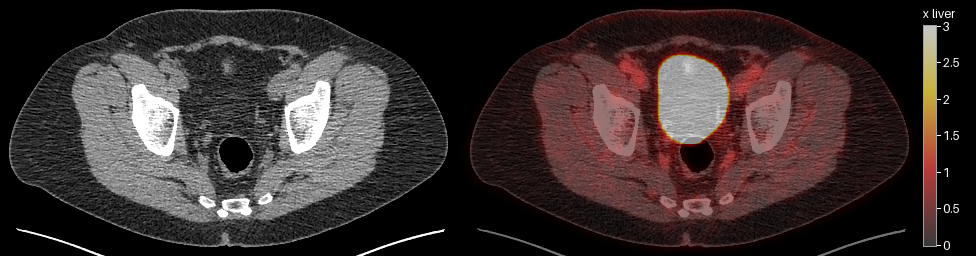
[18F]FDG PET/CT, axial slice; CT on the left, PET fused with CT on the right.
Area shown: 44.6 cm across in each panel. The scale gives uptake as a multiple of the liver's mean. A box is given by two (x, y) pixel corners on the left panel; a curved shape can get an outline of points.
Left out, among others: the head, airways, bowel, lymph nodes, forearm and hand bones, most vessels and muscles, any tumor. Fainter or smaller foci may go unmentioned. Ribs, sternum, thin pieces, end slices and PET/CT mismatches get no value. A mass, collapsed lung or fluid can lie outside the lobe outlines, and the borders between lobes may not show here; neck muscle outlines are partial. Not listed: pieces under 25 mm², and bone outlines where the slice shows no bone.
The slice passes through the pelvis.
[{"structure": "urinary bladder", "location": "(225, 64)-(230, 71)"}, {"structure": "left external iliac or femoral artery", "location": "(289, 62)-(300, 75)"}, {"structure": "right external iliac or femoral artery", "location": "(159, 61)-(171, 72)"}, {"structure": "left external iliac or femoral vein", "location": "(269, 71)-(289, 100)", "uptake": "mean uptake 0.7 times the liver's"}, {"structure": "right external iliac or femoral vein", "location": "(170, 68)-(188, 89)", "uptake": "mean uptake 0.9 times the liver's"}, {"structure": "left gluteus maximus", "location": "outline (373, 145) (374, 160) (359, 180) (282, 215) (272, 215) (267, 210) (299, 179) (328, 170)", "uptake": "mean uptake 0.3 times the liver's"}, {"structure": "right gluteus maximus", "location": "outline (89, 151) (150, 178) (172, 182) (200, 207) (200, 215) (194, 220) (179, 217) (162, 207) (142, 203) (112, 189) (96, 177) (90, 166)", "uptake": "mean uptake 0.3 times the liver's"}, {"structure": "left gluteus medius", "location": "(318, 73)-(385, 166)", "uptake": "mean uptake 0.3 times the liver's"}, {"structure": "right gluteus medius", "location": "(73, 76)-(128, 161)", "uptake": "mean uptake 0.3 times the liver's"}, {"structure": "left gluteus minimus", "location": "(320, 76)-(348, 147)", "uptake": "mean uptake 0.4 times the liver's"}, {"structure": "right gluteus minimus", "location": "outline (113, 82) (120, 87) (129, 121) (145, 150) (127, 143) (113, 120) (109, 103)", "uptake": "mean uptake 0.4 times the liver's"}, {"structure": "left iliopsoas", "location": "(287, 53)-(339, 96)", "uptake": "mean uptake 0.4 times the liver's"}, {"structure": "right iliopsoas", "location": "(122, 57)-(174, 100)", "uptake": "mean uptake 0.4 times the liver's"}, {"structure": "left ilium", "location": "(284, 81)-(329, 153)", "uptake": "mean uptake 0.3 times the liver's"}, {"structure": "right ilium and acetabulum", "location": "(132, 84)-(178, 155)", "uptake": "mean uptake 0.4 times the liver's"}, {"structure": "sacrum", "location": "(218, 199)-(251, 217) and (199, 196)-(215, 207) and (258, 194)-(271, 204)", "uptake": "mean uptake 0.4 times the liver's"}]
Increased uptake in or close to the urinary bladder lies at (197, 55)-(267, 143); peak above 3 times the liver's mean, the top of the scale. The bladder's area of uptake on PET is larger than its outline on the CT.